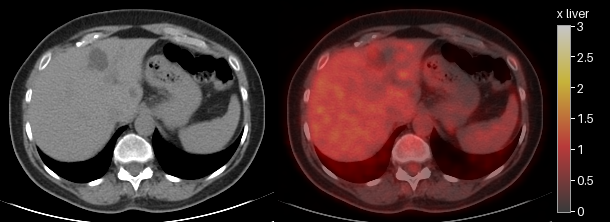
18F-FDG PET/CT, axial slice; left: CT; right: fused PET/CT.
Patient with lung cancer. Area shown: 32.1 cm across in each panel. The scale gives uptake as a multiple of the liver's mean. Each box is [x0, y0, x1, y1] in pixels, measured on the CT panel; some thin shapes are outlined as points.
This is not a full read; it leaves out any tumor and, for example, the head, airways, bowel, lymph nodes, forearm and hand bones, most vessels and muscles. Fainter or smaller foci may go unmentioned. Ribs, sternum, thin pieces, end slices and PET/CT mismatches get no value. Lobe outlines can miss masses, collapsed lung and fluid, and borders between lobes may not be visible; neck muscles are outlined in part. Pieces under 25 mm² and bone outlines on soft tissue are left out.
Level of the lung bases and upper abdomen.
| Structure | Location | Uptake |
|---|---|---|
| liver | [30, 37, 155, 160] | mean uptake on this slice 1.0 times the whole liver's mean |
| left lower lobe | [152, 130, 240, 178] | mean uptake 0.3 times the liver's |
| right lower lobe | outline 122,128 114,141 107,168 99,177 90,181 72,181 60,176 41,158 40,152 50,160 67,164 93,159 | mean uptake 0.7 times the liver's |
| spleen | [179, 95, 240, 153] | mean uptake 0.7 times the liver's |
| stomach | [145, 55, 201, 127] | mean uptake 0.5 times the liver's |
| aorta | [135, 114, 154, 135] | mean uptake 0.8 times the liver's |
| inferior vena cava | [109, 107, 123, 121] | - |
| left deep back muscles | [140, 180, 191, 199] | mean uptake 0.4 times the liver's |
| right deep back muscles | [82, 180, 131, 201] | mean uptake 0.4 times the liver's |
| vertebrae (parts of two levels) | [114, 134, 150, 160] and [118, 168, 126, 175] and [144, 168, 150, 172] and [119, 174, 151, 189] | - |
| right ribs | [39, 54, 49, 69] and [26, 89, 30, 101] and [26, 123, 31, 139] and [44, 165, 58, 178] and [89, 179, 101, 184] | - |
| left ribs | [229, 57, 238, 70] and [241, 87, 246, 99] and [241, 125, 247, 143] and [208, 166, 225, 179] and [166, 175, 180, 181] | - |